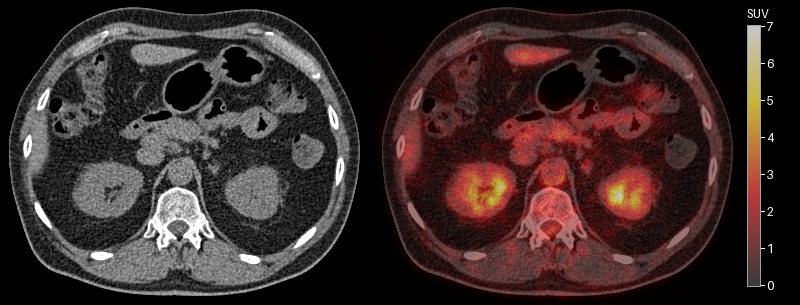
PET/CT with FDG, axial view; left: CT; right: fused PET/CT.
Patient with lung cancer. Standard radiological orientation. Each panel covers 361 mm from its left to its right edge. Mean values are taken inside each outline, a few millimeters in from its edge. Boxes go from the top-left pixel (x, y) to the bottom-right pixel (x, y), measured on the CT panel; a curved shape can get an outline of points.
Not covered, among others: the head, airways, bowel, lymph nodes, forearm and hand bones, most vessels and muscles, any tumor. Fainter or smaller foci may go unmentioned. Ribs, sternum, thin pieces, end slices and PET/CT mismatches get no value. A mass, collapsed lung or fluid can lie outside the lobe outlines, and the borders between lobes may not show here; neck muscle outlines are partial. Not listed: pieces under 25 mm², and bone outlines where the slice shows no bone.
Abdominal level.
Outlined structures:
Left adrenal: (207, 161) to (219, 173)
Left kidney: (224, 166) to (280, 219); mean SUV 3.2
Right kidney: (73, 161) to (142, 217); mean SUV 3.0
Liver: (130, 43) to (194, 65) and (32, 117) to (48, 168); mean SUV 2.1
Pancreas: (153, 117) to (208, 142); mean SUV 2.2
Stomach with its contents: (161, 44) to (265, 116); mean SUV 0.1
Aorta: (167, 158) to (194, 183); mean SUV 2.0
IVC: (137, 146) to (163, 165); mean SUV 1.8
Portal or splenic vein: (143, 134) to (166, 145) and (204, 138) to (217, 146)
Left paraspinal muscles: (186, 243) to (254, 280); mean SUV 0.8
Right paraspinal muscles: (100, 243) to (174, 277); mean SUV 0.9
Vertebra: (153, 187) to (203, 248); mean SUV 2.1
Right ribs: (38, 89) to (49, 108) and (24, 134) to (31, 156) and (35, 203) to (49, 226) and (147, 220) to (155, 235) and (90, 252) to (111, 259)
Left ribs: (329, 104) to (337, 128) and (337, 157) to (343, 183) and (201, 221) to (212, 237) and (295, 227) to (316, 247) and (241, 255) to (259, 262)
On PET there is increased uptake at (238, 185) to (250, 203), in or next to the left kidney (peak above the display maximum of SUV 7). On PET there is increased uptake at (115, 197) to (121, 204) and (122, 180) to (131, 195), in or next to the right kidney (highest among them: SUV up to 6.0 here).